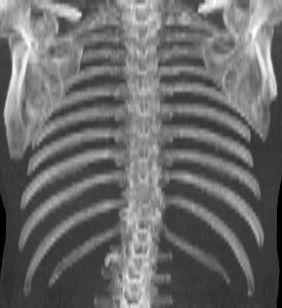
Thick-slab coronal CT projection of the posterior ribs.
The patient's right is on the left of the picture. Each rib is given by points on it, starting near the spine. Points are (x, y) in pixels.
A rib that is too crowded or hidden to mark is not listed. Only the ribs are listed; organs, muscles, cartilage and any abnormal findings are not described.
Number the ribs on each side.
Right 1st rib: (91, 19)
Left 1st rib: (169, 8) (190, 13)
Right 2nd rib: (91, 29) (71, 34)
Left 2nd rib: (170, 20) (190, 26) (212, 29)
Right 3rd rib: (112, 37) (91, 39)
Left 3rd rib: (171, 37) (191, 37)
Right 4th rib: (112, 55) (91, 55)
Left 4th rib: (171, 53) (191, 53)
Right 5th rib: (112, 68) (91, 72)
Left 5th rib: (171, 68) (191, 68)
Right 6th rib: (113, 91) (92, 93) (71, 98)
Left 6th rib: (171, 87) (192, 88) (213, 93)
Right 7th rib: (113, 111) (93, 114) (72, 118)
Left 7th rib: (172, 109) (192, 110) (213, 114)
Right 8th rib: (114, 131) (93, 134) (72, 140)
Left 8th rib: (172, 130) (193, 133) (214, 140)
Right 9th rib: (114, 155) (93, 155) (72, 166)
Left 9th rib: (172, 155) (193, 155) (214, 163)
Right 10th rib: (114, 176) (93, 181) (73, 192)
Left 10th rib: (172, 176) (193, 180) (214, 189)
Right 11th rib: (114, 203) (93, 209) (72, 221)
Left 11th rib: (173, 201) (194, 207) (214, 220)
Right 12th rib: (112, 232) (90, 244) (65, 262)
Left 12th rib: (170, 236) (189, 248) (208, 259)